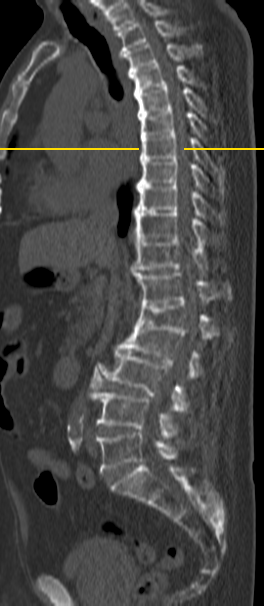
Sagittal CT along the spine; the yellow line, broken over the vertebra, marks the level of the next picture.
The line runs through the body of T7.
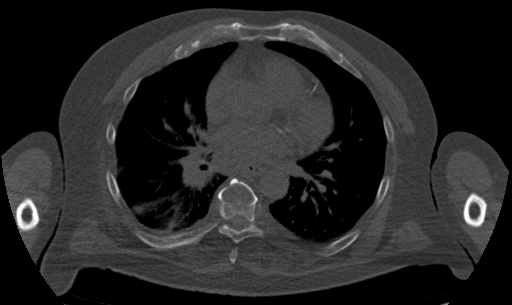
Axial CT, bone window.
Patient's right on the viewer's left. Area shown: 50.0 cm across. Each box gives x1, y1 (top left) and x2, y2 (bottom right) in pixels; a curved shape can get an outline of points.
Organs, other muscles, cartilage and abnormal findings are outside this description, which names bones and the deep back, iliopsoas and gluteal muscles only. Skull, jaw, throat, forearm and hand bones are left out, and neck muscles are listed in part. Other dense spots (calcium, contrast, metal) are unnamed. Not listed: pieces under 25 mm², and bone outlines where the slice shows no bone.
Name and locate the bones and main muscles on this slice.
Part of T6 at x1=230 y1=248 x2=235 y2=262. T7 vertebra at x1=218 y1=180 x2=266 y2=242. Left 4th rib at outline 321,41 342,55 359,72 362,79 337,65 320,45. The left 5th rib is at x1=385 y1=118 x2=393 y2=142. Left 6th rib at x1=377 y1=177 x2=388 y2=207. The left 7th rib is at outline 357,231 356,237 344,248 328,256 318,253 334,241. Right 4th rib: x1=172 y1=42 x2=196 y2=59. Right 5th rib at x1=123 y1=80 x2=137 y2=102. Right 6th rib at x1=106 y1=124 x2=114 y2=143. Right 7th rib: x1=107 y1=172 x2=119 y2=203. Right 8th rib at outline 217,220 217,224 198,240 174,247 155,247 137,234 170,238. Sternum at x1=237 y1=23 x2=284 y2=39. Left humerus at x1=463 y1=193 x2=486 y2=228. Right humerus at x1=15 y1=197 x2=38 y2=232. The left deep back muscles are at x1=241 y1=240 x2=290 y2=268. Right deep back muscles at x1=188 y1=237 x2=228 y2=264.